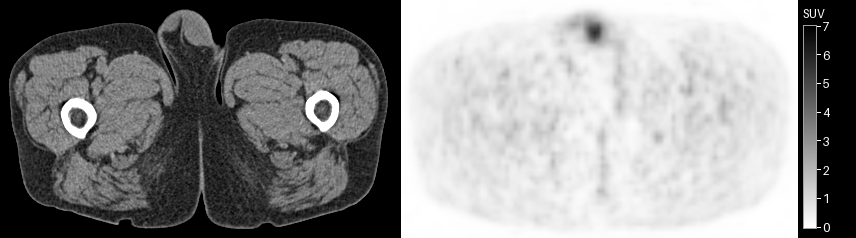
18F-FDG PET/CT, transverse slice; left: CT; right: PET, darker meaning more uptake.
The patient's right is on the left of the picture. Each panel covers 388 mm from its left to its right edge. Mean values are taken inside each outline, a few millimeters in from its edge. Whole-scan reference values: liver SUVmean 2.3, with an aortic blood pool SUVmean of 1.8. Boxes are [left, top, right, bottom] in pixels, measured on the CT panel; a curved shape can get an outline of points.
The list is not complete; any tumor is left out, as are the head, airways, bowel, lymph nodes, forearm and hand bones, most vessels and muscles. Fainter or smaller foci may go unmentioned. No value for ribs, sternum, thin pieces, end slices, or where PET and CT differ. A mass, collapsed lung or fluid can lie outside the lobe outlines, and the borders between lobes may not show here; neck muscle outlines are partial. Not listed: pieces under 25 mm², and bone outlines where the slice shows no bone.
Upper thighs.
On this slice:
- Left gluteus maximus: [278, 149, 343, 202]; mean SUV 0.7
- Right gluteus maximus: [59, 158, 140, 205]; mean SUV 0.7
- Left femur: [305, 91, 338, 131]; mean SUV 1.3
- Right femur: [61, 98, 96, 138]; mean SUV 1.0
There is a focus of increased uptake in the region below the hip bones, near the midline (SUV up to 5.7 here), at [187, 25, 199, 39].